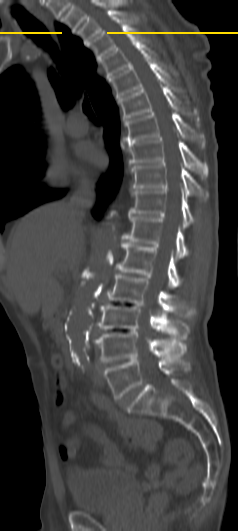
The yellow line on this side view shows where the following axial slice lies.
The line runs through the body of T3.
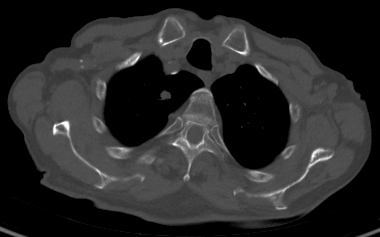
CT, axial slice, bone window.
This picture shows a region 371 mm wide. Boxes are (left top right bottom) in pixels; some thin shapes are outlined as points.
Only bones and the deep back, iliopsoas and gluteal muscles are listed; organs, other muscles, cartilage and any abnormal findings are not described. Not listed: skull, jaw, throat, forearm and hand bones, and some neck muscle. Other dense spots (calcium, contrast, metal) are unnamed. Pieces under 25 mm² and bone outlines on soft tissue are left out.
On this slice:
Part of T2: (194 89 209 93)
T3 vertebra: (183 95 215 124)
Part of T4: outline 187,122 193,123 186,132 188,142 198,143 206,128 220,151 220,158 202,150 194,156 189,168 185,153 178,146 166,143
Left clavicle: (223 28 250 55)
Right clavicle: (156 17 185 46)
Left scapula: outline 319,146 331,149 332,156 314,164 301,180 286,190 283,195 285,208 277,208 266,197 234,192 237,187 251,193 267,192 291,183 302,174 311,152
Right scapula: outline 66,119 71,123 74,148 88,162 110,175 125,177 138,172 143,178 112,180 101,188 96,186 98,174 74,153 65,135 52,132 55,123
Left deep back muscles: (194 154 220 181)
Right deep back muscles: (154 149 185 180)
Right ribs: (116 54 139 70) and (97 81 105 100) and (161 117 181 134) and (94 118 106 133) and (108 147 133 158) and (139 155 153 162)
Left ribs: (255 65 277 84) and (289 105 298 122) and (213 125 226 150) and (281 146 294 158) and (246 170 271 182)